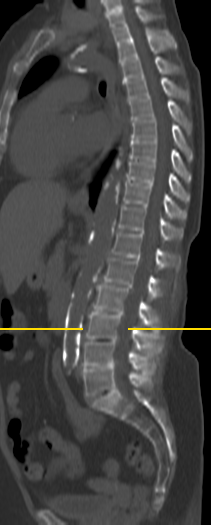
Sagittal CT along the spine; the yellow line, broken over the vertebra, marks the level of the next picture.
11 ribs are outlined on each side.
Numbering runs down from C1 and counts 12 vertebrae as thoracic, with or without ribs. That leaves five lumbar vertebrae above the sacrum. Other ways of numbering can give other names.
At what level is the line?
The slice is at L3.
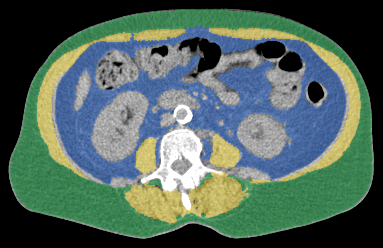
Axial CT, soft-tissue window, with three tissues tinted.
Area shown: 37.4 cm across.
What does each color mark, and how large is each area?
Blue: visceral fat, 172 cm²
Yellow: skeletal muscle, 95 cm²
Green: subcutaneous fat, 204 cm²